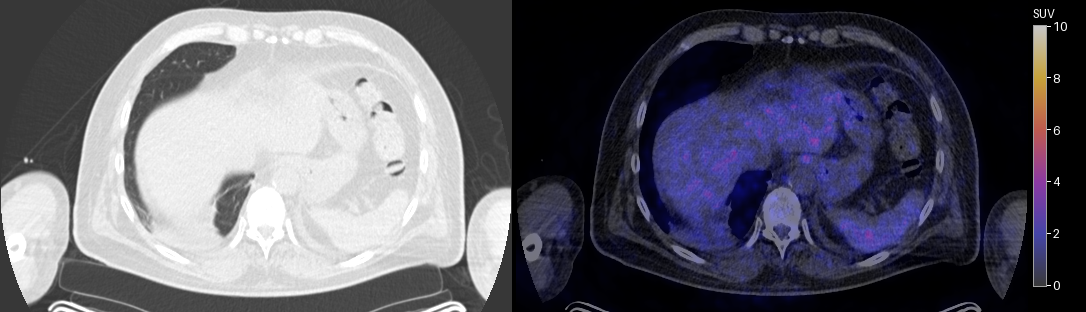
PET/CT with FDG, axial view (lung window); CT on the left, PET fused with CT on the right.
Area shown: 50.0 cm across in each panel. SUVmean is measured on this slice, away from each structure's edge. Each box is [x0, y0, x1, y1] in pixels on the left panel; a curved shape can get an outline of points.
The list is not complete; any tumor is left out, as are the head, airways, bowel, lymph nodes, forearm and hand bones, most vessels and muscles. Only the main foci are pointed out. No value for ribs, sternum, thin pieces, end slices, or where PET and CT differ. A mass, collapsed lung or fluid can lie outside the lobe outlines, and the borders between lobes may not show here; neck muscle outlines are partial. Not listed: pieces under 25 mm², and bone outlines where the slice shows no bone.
Level of the lung bases and upper abdomen.
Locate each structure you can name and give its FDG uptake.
Structures:
Liver: [138, 84, 322, 214]; mean SUV 1.6
Lower lobe of the right lung: outline 171,76 194,76 200,83 193,92 172,98 166,105 155,109 140,125 134,147 134,182 140,190 141,205 148,206 153,213 147,218 153,231 149,231 141,223 124,188 124,136 141,87 and outline 249,172 254,175 247,180 250,188 236,222 225,237 217,237 215,232 223,237 229,226 222,218 215,229 212,223 215,209 235,191 246,187 243,181; mean SUV 0.4
Middle lobe of the right lung: [141, 42, 236, 86]; mean SUV 0.2
Spleen: [309, 189, 408, 252]; mean SUV 1.7
Stomach with its contents: [301, 90, 367, 203]; mean SUV 1.2
Aorta: [271, 167, 299, 193]; mean SUV 0.9
IVC: [224, 143, 256, 168]; mean SUV 1.2
Portal or splenic vein: [349, 203, 357, 212]
Left paraspinal muscles: [272, 244, 325, 275]; mean SUV 0.5
Right paraspinal muscles: [203, 244, 260, 277]; mean SUV 0.7
Right humerus: [6, 233, 25, 260]; mean SUV 0.3
Vertebrae (parts of two levels): [247, 188, 284, 236] and [249, 235, 281, 256]
Right ribs: [163, 42, 173, 49] and [121, 102, 130, 126] and [115, 155, 123, 172] and [121, 198, 133, 220] and [232, 218, 246, 245] and [158, 247, 188, 262]
Left ribs: [415, 98, 425, 122] and [420, 152, 427, 172] and [403, 199, 416, 225] and [285, 220, 295, 241] and [341, 253, 371, 265]